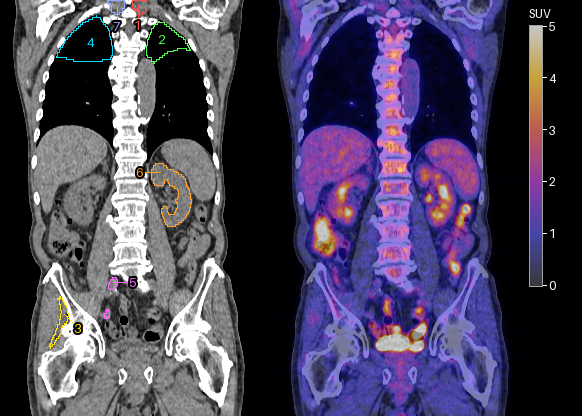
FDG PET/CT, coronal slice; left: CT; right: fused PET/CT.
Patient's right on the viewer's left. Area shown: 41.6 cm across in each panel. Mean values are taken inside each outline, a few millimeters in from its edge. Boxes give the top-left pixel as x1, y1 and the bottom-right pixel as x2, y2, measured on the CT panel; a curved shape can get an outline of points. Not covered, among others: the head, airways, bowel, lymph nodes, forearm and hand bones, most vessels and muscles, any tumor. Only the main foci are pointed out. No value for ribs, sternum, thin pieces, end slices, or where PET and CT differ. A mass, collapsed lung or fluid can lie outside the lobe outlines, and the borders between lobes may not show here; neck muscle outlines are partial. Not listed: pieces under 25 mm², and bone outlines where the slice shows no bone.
The plane lies in the back part of the trunk.
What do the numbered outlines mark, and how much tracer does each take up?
1: left deep back muscles, SUVmean about 1.2
2: left upper lobe, SUVmean about 0.4, well below the liver
3: right gluteus minimus, SUVmean about 0.9
4: right upper lobe, SUVmean about 0.4, well below the liver
5: right iliac vein, SUVmean about 1.3, below the liver
6: left kidney, SUVmean about 2.9, above the liver
7: right deep back muscles, SUVmean about 1.5
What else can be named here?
Right adrenal gland: x1=102 y1=159 x2=107 y2=171
Urinary bladder: x1=110 y1=339 x2=157 y2=353; peak over SUV 5, where the scale ends
Right kidney: x1=63 y1=174 x2=105 y2=224; SUVmean about 2.9, above the liver
Liver: x1=35 y1=126 x2=106 y2=213; SUVmean about 1.9
Left lower lobe: x1=147 y1=49 x2=211 y2=158; SUVmean about 0.3, well below the liver
Right lower lobe: x1=39 y1=58 x2=112 y2=145; SUVmean about 0.4, well below the liver
Spleen: x1=161 y1=139 x2=214 y2=200; SUVmean about 2.1, similar to the liver
Aorta: x1=137 y1=58 x2=155 y2=121; SUVmean about 1.3, below the liver
Right iliac artery: x1=104 y1=290 x2=111 y2=297 and x1=101 y1=313 x2=103 y2=316
Left iliac vein: x1=148 y1=279 x2=166 y2=310; SUVmean about 1.3, below the liver
Left gluteus medius: x1=212 y1=277 x2=230 y2=338; SUVmean about 0.9
Right gluteus medius: x1=37 y1=283 x2=58 y2=351; SUVmean about 1.1
Left gluteus minimus: x1=202 y1=290 x2=219 y2=340; SUVmean about 0.9
Left iliopsoas: outline 148,189 150,189 150,194 157,208 164,235 166,236 166,243 171,251 172,289 192,289 200,270 202,272 201,282 196,293 175,314 170,310 167,296 154,273 149,215 147,213 147,206 150,200; SUVmean about 0.8
Right iliopsoas: outline 110,191 109,203 111,209 110,213 105,217 105,222 110,229 111,252 106,266 105,291 95,316 90,316 71,297 66,288 65,279 70,288 78,292 85,292 90,286 88,284 88,259 92,252 92,242 98,217; SUVmean about 0.8
Left ilium and acetabulum: outline 207,259 213,259 215,265 223,274 223,276 219,276 216,273 213,275 200,305 199,318 205,322 208,329 200,333 184,333 178,338 173,338 171,341 171,353 167,355 165,337 167,336 168,328 179,311 186,306 200,288 204,274 203,266; SUVmean about 0.9
Left pubic bone: x1=144 y1=367 x2=152 y2=383; SUVmean about 1.2
Right ilium and acetabulum: outline 53,262 60,266 62,282 70,297 95,320 103,339 103,357 99,353 97,343 93,340 92,342 89,338 84,338 83,336 69,338 67,334 62,333 63,326 65,324 67,326 70,321 67,305 51,277 48,276 47,280 43,280; SUVmean about 0.9
Right pubic bone: x1=118 y1=369 x2=126 y2=383
Left clavicle: x1=173 y1=0 x2=196 y2=6; SUVmean about 1.0
Right clavicle: x1=72 y1=0 x2=80 y2=1
Left femur: x1=176 y1=330 x2=231 y2=406; SUVmean about 0.7
Right femur: x1=38 y1=334 x2=94 y2=404; SUVmean about 0.7
Left humerus: x1=202 y1=0 x2=227 y2=18; SUVmean about 0.4
Right humerus: x1=38 y1=0 x2=47 y2=3
Left scapula: x1=179 y1=2 x2=217 y2=29; SUVmean about 1.1
Right scapula: x1=36 y1=0 x2=73 y2=40; SUVmean about 1.0
Vertebrae (parts of 17 levels): x1=125 y1=0 x2=130 y2=3 and x1=104 y1=6 x2=108 y2=8 and x1=121 y1=7 x2=134 y2=16 and x1=110 y1=15 x2=125 y2=25 and x1=132 y1=17 x2=146 y2=25 and x1=118 y1=32 x2=140 y2=46 and x1=116 y1=49 x2=138 y2=63 and x1=112 y1=62 x2=136 y2=76 and x1=113 y1=71 x2=116 y2=74 and x1=112 y1=73 x2=134 y2=91 and x1=112 y1=90 x2=134 y2=106 and x1=112 y1=107 x2=138 y2=121 and x1=113 y1=122 x2=141 y2=140 and x1=113 y1=139 x2=146 y2=158 and x1=114 y1=156 x2=146 y2=177 and x1=111 y1=180 x2=148 y2=200 and x1=112 y1=201 x2=144 y2=218 and x1=106 y1=215 x2=111 y2=220 and x1=110 y1=221 x2=144 y2=241 and x1=109 y1=244 x2=149 y2=265 and x1=111 y1=266 x2=150 y2=288; SUVmean about 2.4
Right ribs: x1=78 y1=7 x2=99 y2=21 and x1=103 y1=17 x2=109 y2=23 and x1=112 y1=30 x2=117 y2=42 and x1=57 y1=37 x2=63 y2=48 and x1=114 y1=41 x2=117 y2=50 and x1=48 y1=56 x2=53 y2=65 and x1=43 y1=71 x2=47 y2=83 and x1=39 y1=90 x2=44 y2=102 and x1=36 y1=109 x2=42 y2=121 and x1=34 y1=127 x2=39 y2=140 and x1=31 y1=156 x2=35 y2=168 and x1=34 y1=191 x2=38 y2=203
Left ribs: x1=148 y1=19 x2=156 y2=23 and x1=140 y1=30 x2=147 y2=36 and x1=188 y1=39 x2=195 y2=50 and x1=142 y1=41 x2=144 y2=48 and x1=200 y1=60 x2=204 y2=70 and x1=203 y1=79 x2=208 y2=87 and x1=206 y1=94 x2=211 y2=104 and x1=207 y1=111 x2=213 y2=121 and x1=207 y1=126 x2=211 y2=138 and x1=212 y1=154 x2=217 y2=168 and x1=214 y1=191 x2=218 y2=203
On PET there is increased uptake at x1=112 y1=324 x2=161 y2=351, in or next to the urinary bladder (peak over SUV 5, where the scale ends). Increased uptake in or close to the left kidney lies at x1=162 y1=195 x2=166 y2=200, x1=168 y1=212 x2=178 y2=216 and x1=175 y1=186 x2=183 y2=200; brightest of these: peak over SUV 5, where the scale ends. Increased uptake in or close to the right kidney lies at x1=74 y1=187 x2=81 y2=198 and x1=81 y1=208 x2=86 y2=214; highest among them: peak over SUV 5, where the scale ends.
There is also increased uptake at x1=51 y1=219 x2=69 y2=252, x1=186 y1=262 x2=194 y2=271 and x1=121 y1=302 x2=122 y2=310 (highest among them: peak over SUV 5, where the scale ends), outside the named organs. Uptake is also increased at x1=198 y1=204 x2=205 y2=213 and x1=194 y1=215 x2=198 y2=224 (highest among them: peak over SUV 5, where the scale ends).